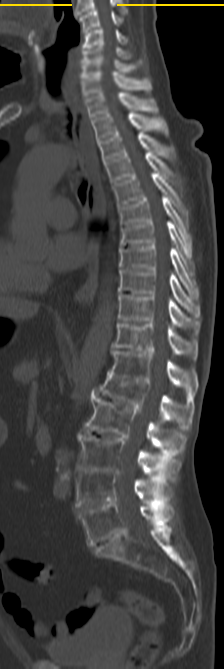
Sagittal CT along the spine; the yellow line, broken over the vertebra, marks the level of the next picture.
The slice is at C2.
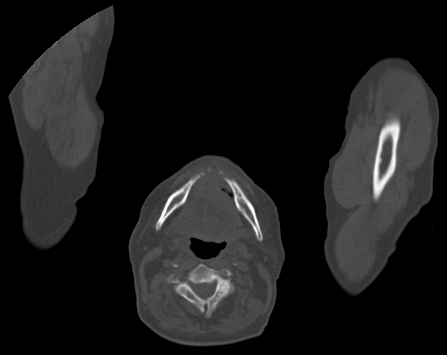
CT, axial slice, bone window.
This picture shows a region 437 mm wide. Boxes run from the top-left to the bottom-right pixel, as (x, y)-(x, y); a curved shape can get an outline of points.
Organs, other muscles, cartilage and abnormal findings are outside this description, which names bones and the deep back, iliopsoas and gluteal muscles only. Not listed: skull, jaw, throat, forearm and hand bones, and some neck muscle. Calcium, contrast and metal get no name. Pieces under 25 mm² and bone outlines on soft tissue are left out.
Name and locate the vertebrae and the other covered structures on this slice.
[{"structure": "C2 vertebra", "location": "outline (198, 264) (215, 271) (228, 269) (231, 274) (220, 275) (229, 280) (233, 290) (217, 301) (209, 316) (206, 316) (206, 303) (201, 311) (196, 303) (178, 293) (179, 282) (167, 280) (169, 275) (177, 277) (180, 283) (188, 284) (198, 297) (206, 300) (215, 293) (217, 280) (190, 280) (189, 272)"}, {"structure": "left humerus", "location": "(372, 113)-(400, 201)"}]